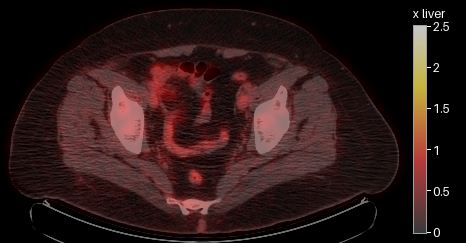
[18F]FDG PET/CT, axial slice; fused image.
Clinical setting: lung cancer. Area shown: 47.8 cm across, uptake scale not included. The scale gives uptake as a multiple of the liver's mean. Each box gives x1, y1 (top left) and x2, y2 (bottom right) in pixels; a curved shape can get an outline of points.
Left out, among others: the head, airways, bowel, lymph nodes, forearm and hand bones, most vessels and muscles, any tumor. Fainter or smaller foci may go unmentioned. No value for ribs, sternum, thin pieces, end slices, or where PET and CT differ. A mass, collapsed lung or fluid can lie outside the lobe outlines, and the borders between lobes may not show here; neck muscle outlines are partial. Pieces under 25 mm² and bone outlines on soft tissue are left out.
Pelvis.
[{"structure": "left external iliac artery", "location": "x1=243 y1=83 x2=250 y2=89"}, {"structure": "right external iliac artery", "location": "x1=147 y1=83 x2=154 y2=92"}, {"structure": "left external iliac vein", "location": "x1=237 y1=94 x2=246 y2=109"}, {"structure": "right external iliac vein", "location": "x1=149 y1=93 x2=157 y2=107"}, {"structure": "left gluteus maximus", "location": "outline 329,143 333,156 325,166 274,184 240,205 229,206 226,203 236,188 258,170", "uptake": "mean uptake 0.2 times the liver's"}, {"structure": "right gluteus maximus", "location": "outline 65,139 145,176 157,188 164,204 157,205 107,179 74,169 64,158", "uptake": "mean uptake 0.2 times the liver's"}, {"structure": "left gluteus medius", "location": "x1=287 y1=93 x2=332 y2=151", "uptake": "mean uptake 0.2 times the liver's"}, {"structure": "right gluteus medius", "location": "x1=58 y1=94 x2=97 y2=147", "uptake": "mean uptake 0.3 times the liver's"}, {"structure": "left gluteus minimus", "location": "x1=281 y1=90 x2=307 y2=146", "uptake": "mean uptake 0.2 times the liver's"}, {"structure": "right gluteus minimus", "location": "outline 95,90 100,95 104,116 119,145 101,133 91,114 89,97", "uptake": "mean uptake 0.3 times the liver's"}, {"structure": "left iliopsoas", "location": "x1=245 y1=68 x2=299 y2=105", "uptake": "mean uptake 0.3 times the liver's"}, {"structure": "right iliopsoas", "location": "x1=100 y1=72 x2=148 y2=106", "uptake": "mean uptake 0.3 times the liver's"}, {"structure": "left ilium and acetabulum", "location": "x1=254 y1=86 x2=289 y2=152", "uptake": "mean uptake 0.4 times the liver's"}, {"structure": "right ilium and acetabulum", "location": "x1=110 y1=87 x2=143 y2=153", "uptake": "mean uptake 0.5 times the liver's"}, {"structure": "sacrum", "location": "x1=167 y1=198 x2=219 y2=213"}]